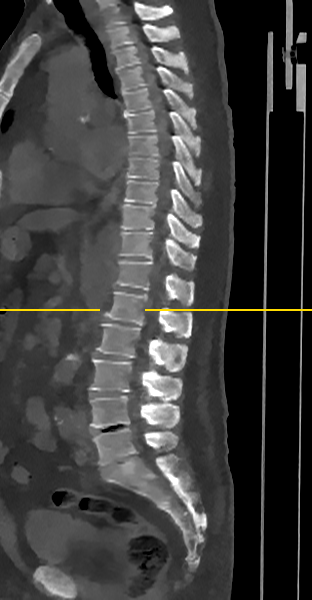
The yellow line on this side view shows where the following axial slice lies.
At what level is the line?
Level: L1.
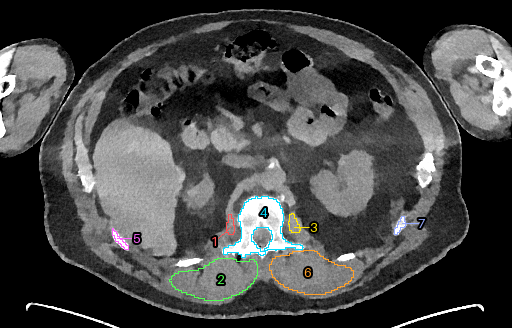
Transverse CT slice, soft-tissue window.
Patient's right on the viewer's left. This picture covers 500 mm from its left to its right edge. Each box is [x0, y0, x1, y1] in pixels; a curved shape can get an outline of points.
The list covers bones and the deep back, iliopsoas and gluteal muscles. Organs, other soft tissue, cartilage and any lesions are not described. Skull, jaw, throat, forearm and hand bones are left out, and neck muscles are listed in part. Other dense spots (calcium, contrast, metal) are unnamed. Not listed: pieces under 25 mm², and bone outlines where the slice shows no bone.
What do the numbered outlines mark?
1: right psoas
2: right deep back muscles
3: left psoas
4: L1 vertebra
5: right 11th rib
6: left deep back muscles
7: left 11th rib
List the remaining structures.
Left 10th rib: [418, 169, 434, 186]
Left 12th rib: [338, 253, 354, 260]
Right 10th rib: [81, 176, 94, 192]
Right 12th rib: [177, 258, 202, 266]